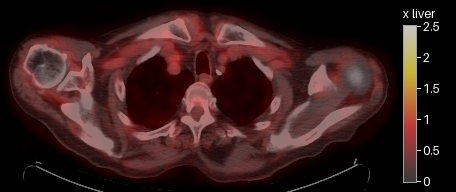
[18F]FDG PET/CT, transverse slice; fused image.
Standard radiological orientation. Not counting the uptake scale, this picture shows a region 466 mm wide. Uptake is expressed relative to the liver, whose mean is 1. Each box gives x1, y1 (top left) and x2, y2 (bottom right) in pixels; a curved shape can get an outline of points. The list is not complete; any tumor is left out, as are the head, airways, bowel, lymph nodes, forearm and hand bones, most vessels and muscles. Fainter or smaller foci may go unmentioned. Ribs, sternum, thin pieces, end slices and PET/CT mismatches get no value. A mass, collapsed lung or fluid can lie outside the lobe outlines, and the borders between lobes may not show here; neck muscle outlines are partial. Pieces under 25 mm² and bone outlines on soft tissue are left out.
The slice passes through the thoracic inlet.
[{"structure": "left upper lobe", "location": "x1=212 y1=58 x2=271 y2=124", "uptake": "mean uptake 0.2 times the liver's"}, {"structure": "right upper lobe", "location": "x1=127 y1=57 x2=193 y2=128", "uptake": "mean uptake 0.2 times the liver's"}, {"structure": "left thyroid lobe", "location": "x1=211 y1=46 x2=215 y2=51"}, {"structure": "right thyroid lobe", "location": "x1=195 y1=44 x2=201 y2=48"}, {"structure": "left deep back muscles", "location": "x1=201 y1=127 x2=228 y2=148", "uptake": "mean uptake 0.3 times the liver's"}, {"structure": "right deep back muscles", "location": "x1=167 y1=127 x2=192 y2=150", "uptake": "mean uptake 0.4 times the liver's"}, {"structure": "left clavicle", "location": "x1=218 y1=24 x2=264 y2=46", "uptake": "mean uptake 0.2 times the liver's"}, {"structure": "right clavicle", "location": "x1=141 y1=19 x2=189 y2=41", "uptake": "mean uptake 0.4 times the liver's"}, {"structure": "left humerus", "location": "x1=347 y1=66 x2=360 y2=88"}, {"structure": "right humerus", "location": "x1=24 y1=45 x2=66 y2=87", "uptake": "mean uptake 0.1 times the liver's"}, {"structure": "left scapula", "location": "outline 303,106 292,119 291,130 288,132 294,138 312,130 333,111 358,107 305,144 273,147 271,135 279,134 288,115 and x1=309 y1=65 x2=338 y2=94 and x1=357 y1=66 x2=368 y2=93", "uptake": "mean uptake 0.3 times the liver's"}, {"structure": "right scapula", "location": "outline 86,55 89,55 92,70 92,87 89,93 93,101 91,114 102,133 112,140 113,154 82,139 81,127 61,108 63,104 77,99 80,93 77,90 57,90 57,86 69,71 78,72 82,69 82,61", "uptake": "mean uptake 0.3 times the liver's"}, {"structure": "vertebrae (parts of three levels)", "location": "x1=188 y1=82 x2=210 y2=97 and outline 188,95 205,99 208,113 213,118 212,122 200,130 195,143 193,132 181,119 189,117 197,122 205,112 198,104 188,111 and x1=170 y1=128 x2=178 y2=136"}, {"structure": "right ribs", "location": "x1=137 y1=46 x2=158 y2=64 and x1=116 y1=81 x2=124 y2=100 and x1=119 y1=113 x2=130 y2=125 and x1=137 y1=123 x2=173 y2=139"}, {"structure": "left ribs", "location": "x1=254 y1=59 x2=272 y2=79 and x1=270 y1=98 x2=279 y2=112 and x1=211 y1=99 x2=216 y2=109 and x1=255 y1=122 x2=268 y2=129 and x1=230 y1=131 x2=241 y2=135"}]